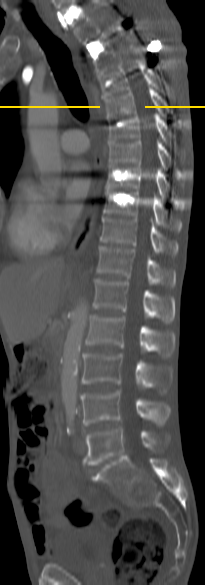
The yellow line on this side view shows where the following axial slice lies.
The slice is at T6.
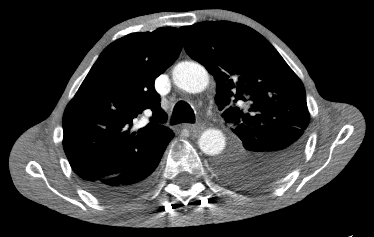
Transverse CT slice, soft-tissue window.
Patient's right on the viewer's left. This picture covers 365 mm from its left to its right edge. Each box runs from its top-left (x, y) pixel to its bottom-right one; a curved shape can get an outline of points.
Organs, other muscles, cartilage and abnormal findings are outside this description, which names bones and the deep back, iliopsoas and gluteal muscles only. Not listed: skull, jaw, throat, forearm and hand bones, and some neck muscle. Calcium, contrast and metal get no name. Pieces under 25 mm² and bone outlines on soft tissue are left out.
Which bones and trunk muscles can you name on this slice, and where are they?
Structures:
- T6 vertebra: (165, 140) to (203, 177) and (165, 184) to (204, 203)
- Sternum: (160, 13) to (195, 25)
- Left scapula: outline (346, 125) (352, 126) (350, 135) (333, 148) (328, 162) (297, 189) (304, 177) (312, 174) (326, 162) (333, 142)
- Right scapula: outline (31, 161) (40, 166) (47, 183) (53, 189) (63, 196) (81, 202) (85, 208) (54, 192) (41, 177) (28, 173) (26, 166)
- Left deep back muscles: (196, 208) to (226, 220)
- Right deep back muscles: (145, 204) to (178, 223)
- Right ribs: (68, 69) to (89, 97) and (54, 127) to (63, 142) and (61, 160) to (70, 177) and (152, 181) to (165, 198) and (78, 190) to (101, 209)
- Left ribs: (276, 47) to (301, 77) and (307, 97) to (317, 116) and (305, 135) to (315, 160) and (275, 172) to (297, 194) and (214, 186) to (235, 196)